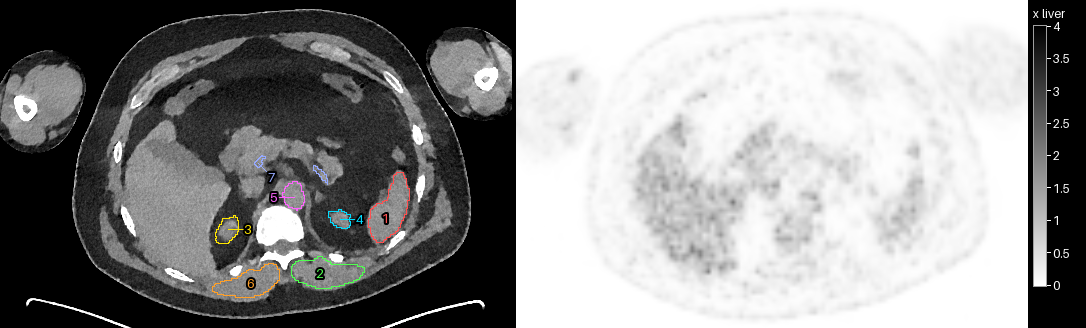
18F-FDG PET/CT, axial slice; left: CT; right: PET, darker meaning more uptake.
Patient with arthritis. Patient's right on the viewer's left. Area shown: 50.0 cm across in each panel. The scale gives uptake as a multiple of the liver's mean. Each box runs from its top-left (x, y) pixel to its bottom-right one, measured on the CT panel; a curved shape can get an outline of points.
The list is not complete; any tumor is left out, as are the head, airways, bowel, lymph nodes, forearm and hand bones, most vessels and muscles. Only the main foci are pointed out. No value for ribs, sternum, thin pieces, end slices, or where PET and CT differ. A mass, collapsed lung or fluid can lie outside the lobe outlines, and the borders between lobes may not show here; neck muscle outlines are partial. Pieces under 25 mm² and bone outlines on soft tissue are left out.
The slice passes through the abdomen.
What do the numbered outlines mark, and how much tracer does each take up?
1: spleen, mean uptake 0.8 times the liver's
2: left deep back muscles, mean uptake 0.2 times the liver's
3: right kidney
4: left kidney
5: aorta, mean uptake 0.8 times the liver's
6: right deep back muscles, mean uptake 0.3 times the liver's
7: portal and splenic vein
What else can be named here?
Left adrenal gland: (315, 189) to (324, 202)
Right adrenal gland: (241, 195) to (257, 199)
Gallbladder: (179, 162) to (217, 182) and (146, 137) to (166, 150); mean uptake 0.4 times the liver's
Liver: (124, 122) to (229, 276); mean uptake on this slice 0.9 times the whole liver's mean
Pancreas: (238, 134) to (312, 170) and (318, 151) to (341, 179); mean uptake 0.5 times the liver's
Stomach: (238, 126) to (257, 139)
Inferior vena cava: (239, 175) to (264, 194); mean uptake 0.9 times the liver's
Left humerus: (474, 66) to (498, 90); mean uptake 0.2 times the liver's
Right humerus: (14, 94) to (37, 121); mean uptake 0.3 times the liver's
Vertebra: (256, 208) to (303, 243) and outline (295, 251) (301, 251) (303, 254) (290, 260) (284, 271) (277, 260) (264, 259) (264, 255) (267, 252) (284, 257)
Right ribs: (131, 95) to (140, 108) and (114, 143) to (120, 163) and (121, 207) to (136, 235) and (231, 265) to (242, 274) and (166, 269) to (194, 282)
Left ribs: (385, 72) to (402, 92) and (412, 126) to (422, 145) and (417, 176) to (424, 202) and (385, 232) to (404, 251) and (328, 253) to (342, 262)